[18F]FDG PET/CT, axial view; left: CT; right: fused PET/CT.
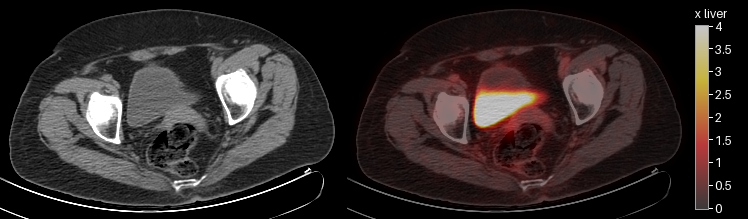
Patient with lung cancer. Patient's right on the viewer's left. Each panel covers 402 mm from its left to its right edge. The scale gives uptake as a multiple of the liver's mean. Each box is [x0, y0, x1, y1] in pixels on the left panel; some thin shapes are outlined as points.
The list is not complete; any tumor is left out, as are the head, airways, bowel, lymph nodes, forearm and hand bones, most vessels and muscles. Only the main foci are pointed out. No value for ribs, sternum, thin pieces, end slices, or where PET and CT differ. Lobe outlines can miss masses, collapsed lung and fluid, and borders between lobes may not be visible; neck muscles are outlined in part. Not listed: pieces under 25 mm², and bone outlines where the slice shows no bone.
Pelvis.
The urinary bladder is at [127, 66, 197, 125], peak above 4 times the liver's mean, the top of the scale. Left external iliac or femoral artery: [213, 58, 221, 66]. Right external iliac or femoral artery: [103, 75, 111, 81]. Left external iliac or femoral vein: [211, 65, 216, 77]. Right external iliac or femoral vein at [112, 81, 119, 89]. The left gluteus maximus is at outline 290,108 293,111 293,124 281,142 226,176 214,175 217,163 226,152 277,114, mean uptake 0.2 times the liver's. Right gluteus maximus, [53, 145, 164, 190], mean uptake 0.3 times the liver's. Left gluteus medius [268, 66, 294, 113]: mean uptake 0.2 times the liver's. The right gluteus medius is at [39, 107, 74, 145], mean uptake 0.2 times the liver's. Left gluteus minimus [254, 65, 272, 111]: mean uptake 0.2 times the liver's. Right gluteus minimus outline 67,101 91,128 95,137 81,132 69,120 64,109: mean uptake 0.2 times the liver's. Left iliopsoas, [218, 48, 258, 73], mean uptake 0.3 times the liver's. The right iliopsoas is at [69, 78, 114, 95], mean uptake 0.4 times the liver's. Left ilium and acetabulum, [216, 69, 256, 124], mean uptake 0.2 times the liver's. The right ilium and acetabulum are at [87, 92, 120, 143], mean uptake 0.3 times the liver's. Coccyx or lowest sacrum: [173, 176, 204, 189]. Left femur: [230, 84, 241, 95].
Increased uptake in or close to the urinary bladder lies at [126, 90, 189, 127]; peak above 4 times the liver's mean, the top of the scale.